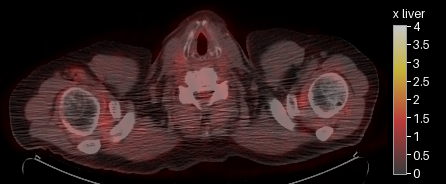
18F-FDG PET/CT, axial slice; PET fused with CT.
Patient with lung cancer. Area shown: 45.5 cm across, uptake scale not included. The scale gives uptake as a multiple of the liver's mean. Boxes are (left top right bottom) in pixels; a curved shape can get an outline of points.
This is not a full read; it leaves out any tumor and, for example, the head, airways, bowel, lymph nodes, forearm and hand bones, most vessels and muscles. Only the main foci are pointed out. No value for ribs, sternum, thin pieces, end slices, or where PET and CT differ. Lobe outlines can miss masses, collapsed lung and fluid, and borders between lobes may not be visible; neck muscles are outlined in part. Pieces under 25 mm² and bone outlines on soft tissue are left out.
The slice passes through the middle of the neck.
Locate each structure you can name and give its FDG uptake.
Anatomy and uptake:
Left deep back muscles (part): (211 103 232 130); mean uptake 0.5 times the liver's
Right deep back muscles (part): (172 107 197 130); mean uptake 0.5 times the liver's
Left clavicle: (271 101 296 128)
Right clavicle: (103 113 133 140)
Left humerus: (308 73 348 118); mean uptake 0.2 times the liver's
Right humerus: (60 88 100 136); mean uptake 0.2 times the liver's
Left scapula: (286 97 315 117) and (316 125 332 139); mean uptake 0.3 times the liver's
Right scapula: (77 137 99 152) and (110 102 119 117) and (98 123 106 130); mean uptake 0.3 times the liver's
Cervical vertebrae (parts of two levels): (187 68 211 78) and (179 71 226 107)